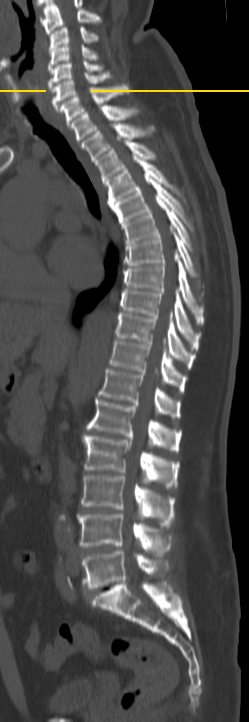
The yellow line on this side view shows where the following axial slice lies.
The line runs through the body of C6.
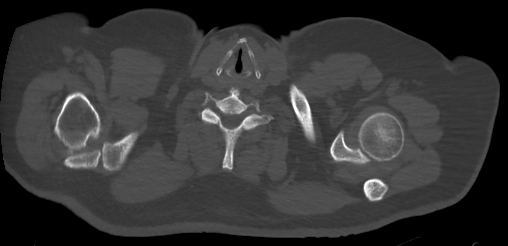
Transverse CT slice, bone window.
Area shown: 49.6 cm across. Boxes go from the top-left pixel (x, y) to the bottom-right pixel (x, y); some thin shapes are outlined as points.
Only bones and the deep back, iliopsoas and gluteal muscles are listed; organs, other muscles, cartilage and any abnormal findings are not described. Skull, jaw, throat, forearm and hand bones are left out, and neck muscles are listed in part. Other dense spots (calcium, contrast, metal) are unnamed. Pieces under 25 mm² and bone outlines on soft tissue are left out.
Labeled structures:
- C6 vertebra: (202, 89) to (258, 113)
- Part of C7: outline (205, 109) (216, 114) (222, 126) (229, 130) (235, 129) (251, 114) (271, 118) (240, 131) (234, 140) (232, 166) (228, 169) (223, 167) (225, 133) (214, 120) (202, 117)
- Left clavicle: (290, 86) to (315, 142)
- Right clavicle: (101, 134) to (136, 169)
- Left humerus: (358, 112) to (403, 162)
- Right humerus: (55, 91) to (101, 153)
- Left scapula: (330, 131) to (373, 165) and (363, 177) to (387, 200)
- Right scapula: (65, 147) to (101, 168)
- Left deep back muscles (part): (237, 137) to (265, 175)
- Right deep back muscles (part): (191, 132) to (219, 165)